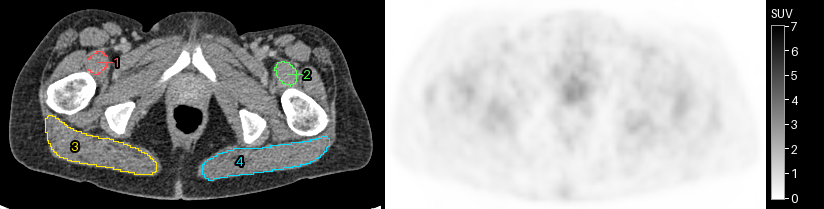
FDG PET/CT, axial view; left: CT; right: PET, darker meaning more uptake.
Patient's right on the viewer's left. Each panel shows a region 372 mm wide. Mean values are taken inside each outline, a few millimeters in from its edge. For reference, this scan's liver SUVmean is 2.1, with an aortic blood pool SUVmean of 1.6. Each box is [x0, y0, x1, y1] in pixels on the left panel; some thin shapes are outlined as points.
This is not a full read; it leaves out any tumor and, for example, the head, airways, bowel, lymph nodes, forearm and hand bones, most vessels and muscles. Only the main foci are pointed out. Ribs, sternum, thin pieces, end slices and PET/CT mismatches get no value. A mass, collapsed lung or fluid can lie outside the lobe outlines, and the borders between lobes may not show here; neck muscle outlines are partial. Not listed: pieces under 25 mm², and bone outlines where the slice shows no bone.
Pelvic level.
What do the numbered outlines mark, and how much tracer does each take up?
1: right iliopsoas, SUVmean 0.9
2: left iliopsoas, SUVmean 0.8
3: right gluteus maximus, SUVmean 0.6
4: left gluteus maximus, SUVmean 0.6
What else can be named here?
Left ischium: [239, 110, 266, 143]; SUVmean 1.4
Left pubic bone: [193, 47, 216, 84]
Right ischium: [105, 102, 133, 134]; SUVmean 1.5
Right pubic bone: outline 184,50 189,56 186,66 160,83 160,78 165,71 176,63
Left femur: [281, 88, 326, 135]; SUVmean 1.1
Right femur: [46, 72, 95, 114]; SUVmean 1.1